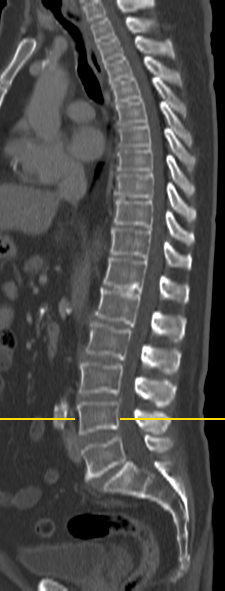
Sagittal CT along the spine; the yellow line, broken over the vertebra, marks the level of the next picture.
The line crosses the L4 vertebral body.
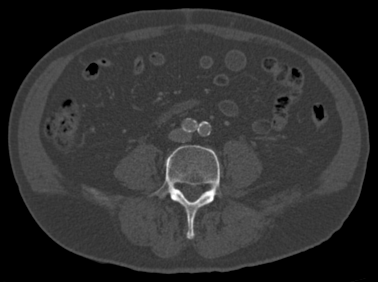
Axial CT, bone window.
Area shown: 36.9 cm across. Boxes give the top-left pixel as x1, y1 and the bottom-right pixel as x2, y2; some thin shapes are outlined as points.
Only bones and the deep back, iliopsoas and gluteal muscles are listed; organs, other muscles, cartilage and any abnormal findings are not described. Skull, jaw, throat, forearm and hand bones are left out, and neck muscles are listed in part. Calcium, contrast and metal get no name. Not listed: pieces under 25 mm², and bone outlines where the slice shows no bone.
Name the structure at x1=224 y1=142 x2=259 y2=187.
Left psoas.
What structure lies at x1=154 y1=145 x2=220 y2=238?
L4 vertebra.
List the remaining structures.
Left deep back muscles: x1=198 y1=205 x2=263 y2=255
Right ilium: x1=83 y1=187 x2=108 y2=199
Right deep back muscles: x1=121 y1=202 x2=183 y2=253
Right psoas: x1=117 y1=145 x2=156 y2=187